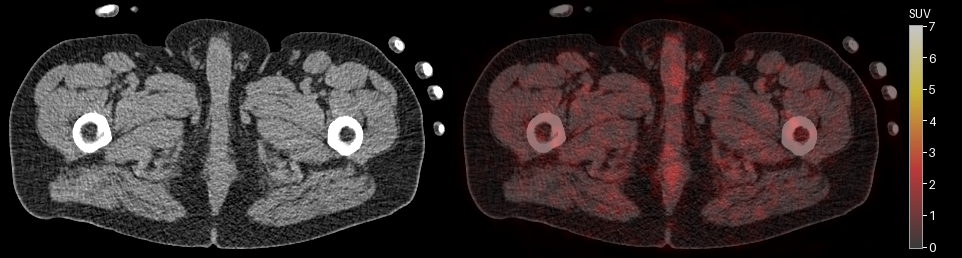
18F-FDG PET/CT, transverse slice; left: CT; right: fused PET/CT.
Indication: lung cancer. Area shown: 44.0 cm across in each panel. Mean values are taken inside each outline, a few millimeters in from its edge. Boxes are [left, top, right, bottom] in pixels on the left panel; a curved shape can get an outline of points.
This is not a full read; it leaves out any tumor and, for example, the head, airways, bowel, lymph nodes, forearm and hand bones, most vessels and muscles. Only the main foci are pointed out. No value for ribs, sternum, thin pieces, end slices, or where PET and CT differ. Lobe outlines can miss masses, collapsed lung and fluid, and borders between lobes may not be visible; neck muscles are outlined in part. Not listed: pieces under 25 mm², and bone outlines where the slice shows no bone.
Level of the upper thighs, below the pelvic bones.
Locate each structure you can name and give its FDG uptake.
Left gluteus maximus, [253, 169, 369, 223], SUVmean 0.6. Right gluteus maximus [59, 167, 180, 219]: SUVmean 0.6. The left femur is at [328, 115, 362, 155], SUVmean 1.0. The right femur is at [73, 112, 110, 152], SUVmean 0.9.